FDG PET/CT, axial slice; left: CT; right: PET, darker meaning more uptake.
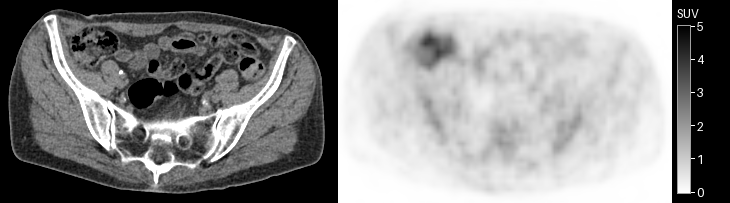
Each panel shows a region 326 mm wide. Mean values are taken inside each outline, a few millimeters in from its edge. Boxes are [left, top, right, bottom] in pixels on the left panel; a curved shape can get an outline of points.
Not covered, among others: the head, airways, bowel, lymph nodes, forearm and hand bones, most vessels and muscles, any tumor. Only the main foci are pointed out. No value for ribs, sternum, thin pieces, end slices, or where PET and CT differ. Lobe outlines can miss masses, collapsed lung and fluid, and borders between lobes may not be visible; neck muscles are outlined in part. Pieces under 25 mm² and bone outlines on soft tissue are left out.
Pelvis.
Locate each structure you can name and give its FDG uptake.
| Structure | Location | Uptake |
|---|---|---|
| left iliac artery | [212, 83, 220, 92] | - |
| right iliac artery | [118, 70, 123, 77] | - |
| left iliac vein | [211, 93, 220, 101] | - |
| right iliac vein | [117, 78, 125, 88] | - |
| left deep back muscles | [164, 169, 190, 183] | SUVmean 0.6 |
| right deep back muscles | [123, 163, 151, 182] | SUVmean 0.6 |
| left gluteus maximus | outline 289,127 296,132 296,140 282,154 230,174 206,175 207,170 238,150 | SUVmean 0.6 |
| right gluteus maximus | outline 30,104 40,107 67,135 106,152 116,172 107,174 47,149 38,140 30,123 | SUVmean 0.5 |
| left gluteus medius | outline 303,59 310,62 313,69 307,105 296,117 241,143 249,124 291,88 | SUVmean 0.7 |
| right gluteus medius | outline 27,47 36,49 49,77 79,110 85,121 85,132 67,128 29,91 23,71 23,53 | SUVmean 0.7 |
| left gluteus minimus | outline 292,52 297,53 297,60 290,85 270,106 257,112 258,107 280,85 | - |
| right gluteus minimus | outline 43,32 48,41 49,55 74,97 70,97 50,74 41,57 40,38 | - |
| left iliopsoas | outline 278,49 273,72 256,95 236,105 227,105 221,100 217,89 217,78 221,73 233,70 240,89 269,71 | SUVmean 0.9 |
| right iliopsoas | [64, 49, 119, 94] | SUVmean 1.0 |
| left ilium | outline 286,36 296,41 283,64 279,85 251,113 236,143 225,154 211,160 215,130 220,120 218,115 223,110 250,101 264,88 274,71 | SUVmean 1.5 |
| right ilium | outline 49,15 56,16 57,34 68,68 84,86 108,102 110,145 106,148 90,132 77,93 55,65 44,23 44,18 | SUVmean 1.4 |
| sacrum | [109, 106, 217, 183] | SUVmean 1.1 |